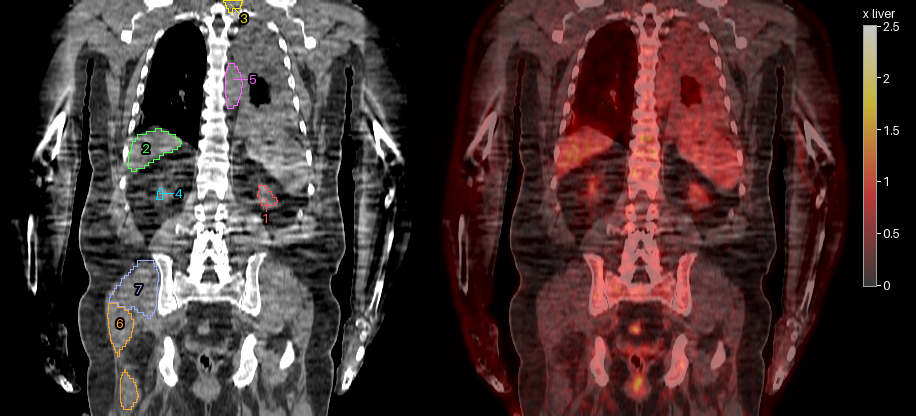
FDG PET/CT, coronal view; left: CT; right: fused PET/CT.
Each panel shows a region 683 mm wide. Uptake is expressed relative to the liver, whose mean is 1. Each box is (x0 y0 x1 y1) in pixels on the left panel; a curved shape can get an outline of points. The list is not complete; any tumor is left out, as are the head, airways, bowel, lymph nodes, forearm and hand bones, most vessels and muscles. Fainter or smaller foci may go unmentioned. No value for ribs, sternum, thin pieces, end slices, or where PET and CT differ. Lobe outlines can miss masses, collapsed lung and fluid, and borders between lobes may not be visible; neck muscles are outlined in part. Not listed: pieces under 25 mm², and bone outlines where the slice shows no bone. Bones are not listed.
The plane lies in the back part of the trunk.
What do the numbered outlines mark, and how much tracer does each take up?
1: left kidney
2: liver, here 1.0 times the whole liver's mean
3: left deep back muscles, mean uptake 0.4 times the liver's
4: right kidney
5: aorta, mean uptake 0.7 times the liver's
6: right gluteus maximus, mean uptake 0.3 times the liver's
7: right gluteus medius, mean uptake 0.3 times the liver's
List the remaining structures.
Right lower lobe: (143 50 204 146); mean uptake 0.3 times the liver's
Right upper lobe: (153 22 203 68); mean uptake 0.3 times the liver's
Spleen: (246 125 306 193); mean uptake 0.8 times the liver's
Right deep back muscles: (193 0 211 12); mean uptake 0.4 times the liver's
Left gluteus maximus: (293 310 310 343); mean uptake 0.2 times the liver's
Left gluteus medius: (260 260 309 327); mean uptake 0.3 times the liver's
Left psoas: (229 197 233 202)
Right psoas: (186 188 193 212)